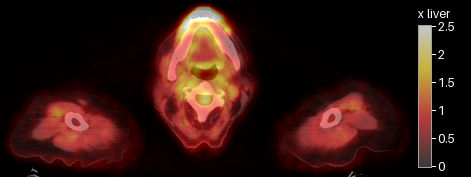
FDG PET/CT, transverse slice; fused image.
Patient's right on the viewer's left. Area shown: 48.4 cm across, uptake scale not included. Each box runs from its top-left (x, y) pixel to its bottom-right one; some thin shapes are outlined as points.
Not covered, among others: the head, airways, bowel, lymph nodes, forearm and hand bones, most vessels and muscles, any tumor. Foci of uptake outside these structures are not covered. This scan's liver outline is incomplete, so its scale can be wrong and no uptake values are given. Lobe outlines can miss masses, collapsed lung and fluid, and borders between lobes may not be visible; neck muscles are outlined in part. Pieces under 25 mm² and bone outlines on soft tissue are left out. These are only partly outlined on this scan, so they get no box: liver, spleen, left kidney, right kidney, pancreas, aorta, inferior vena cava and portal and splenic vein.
Level of the upper cervical spine.
On this slice:
- Left humerus: (321, 107) to (341, 127)
- Right humerus: (64, 112) to (86, 130)
- Cervical vertebra: (184, 82) to (224, 121)